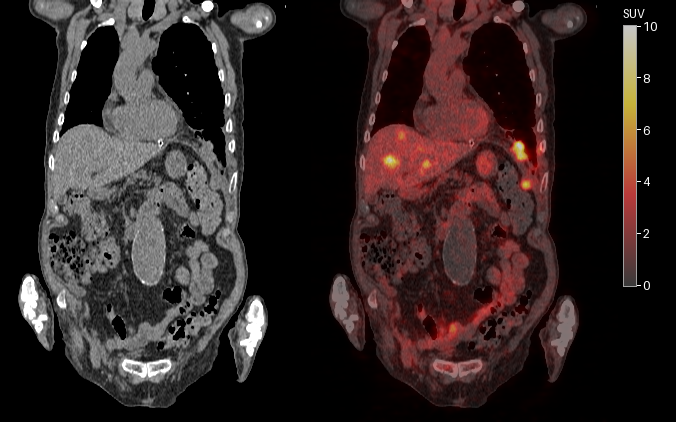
FDG PET/CT, coronal slice; left: CT; right: fused PET/CT.
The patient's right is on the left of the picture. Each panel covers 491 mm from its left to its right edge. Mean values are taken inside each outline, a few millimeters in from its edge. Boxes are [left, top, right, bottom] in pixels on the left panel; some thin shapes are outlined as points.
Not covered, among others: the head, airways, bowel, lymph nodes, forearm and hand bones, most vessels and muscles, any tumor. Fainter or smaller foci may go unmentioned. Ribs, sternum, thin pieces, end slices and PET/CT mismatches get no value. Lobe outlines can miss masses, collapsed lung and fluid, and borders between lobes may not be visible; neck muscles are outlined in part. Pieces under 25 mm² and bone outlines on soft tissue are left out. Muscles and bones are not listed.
The plane lies in the front part of the trunk.
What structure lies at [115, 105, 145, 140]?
Right ventricle, SUVmean 1.6, below the liver.
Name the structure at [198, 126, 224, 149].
Left lower lobe.
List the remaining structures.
Gallbladder: [57, 193, 67, 203]
Left ventricle: [143, 105, 172, 134]; SUVmean 2.2, similar to the liver
Right upper lobe: [70, 26, 117, 95]; SUVmean 0.5, well below the liver
Myocardium: [136, 98, 178, 138]; SUVmean 1.9, below the liver
Right lower lobe: [61, 122, 81, 132]
Pulmonary artery: [136, 69, 153, 93]; SUVmean 1.6, below the liver
Left upper lobe: [152, 24, 224, 132]; SUVmean 0.5, well below the liver
Right atrium: [99, 88, 120, 128]; SUVmean 1.1, below the liver
Aorta: [132, 218, 164, 284] and [112, 38, 158, 102]; SUVmean 1.0, below the liver
Stomach: [164, 150, 186, 177] and [95, 188, 109, 198]; SUVmean 2.8, similar to the liver
Right iliac or femoral artery: [90, 339, 98, 368]
Right middle lobe: [63, 94, 106, 127]; SUVmean 0.5, well below the liver
Liver: [52, 124, 163, 198]; SUVmean 2.5 away from the foci
Pancreas: outline 141,169 145,173 160,176 160,183 158,185 154,183 147,185 146,179 138,177 134,183 131,183 121,191 120,196 115,196 114,198 112,193 115,189 120,188 128,176; SUVmean 1.8, below the liver
A focus of increased uptake lies in the chest, left of the midline, next to the left lower lobe, at [200, 141, 217, 160]; peak above SUV 10, the top of the scale. A focus of increased uptake lies in the liver, at [71, 154, 88, 168]; peak SUV 9.5 in this picture. There is a focus of increased uptake in the liver (peak SUV 6.4 in this picture), at [110, 159, 120, 168]. There is a focus of increased uptake in the liver (peak SUV 5.5 in this picture), at [87, 131, 92, 140]. A focus of increased uptake lies in the lower chest or upper abdomen, left of the midline, next to a left rib, at [226, 146, 230, 153]; peak SUV 4.4 in this picture.
There is also increased uptake at [210, 180, 219, 188] (peak SUV 7.5 in this picture), outside the named organs. Uptake is also increased at [138, 324, 144, 333] (peak SUV 5.1 in this picture).